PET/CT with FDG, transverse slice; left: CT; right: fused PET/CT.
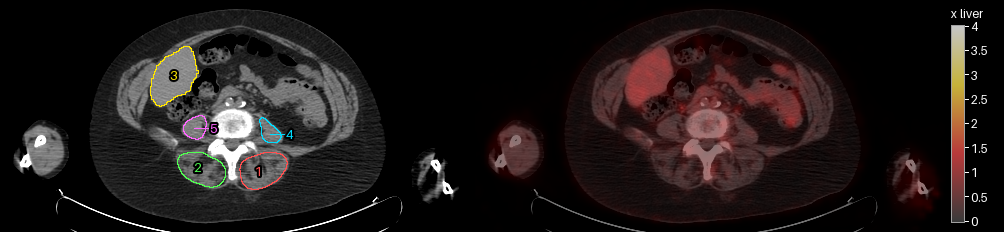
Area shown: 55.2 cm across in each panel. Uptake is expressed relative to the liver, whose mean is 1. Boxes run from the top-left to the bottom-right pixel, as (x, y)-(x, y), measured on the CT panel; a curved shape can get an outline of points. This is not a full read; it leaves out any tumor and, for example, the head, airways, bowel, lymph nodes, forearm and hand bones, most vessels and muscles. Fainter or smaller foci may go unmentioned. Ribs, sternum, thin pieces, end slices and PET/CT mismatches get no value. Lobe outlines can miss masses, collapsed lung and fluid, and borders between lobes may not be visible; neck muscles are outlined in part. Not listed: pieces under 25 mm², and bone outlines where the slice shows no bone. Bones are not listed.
Abdominal level.
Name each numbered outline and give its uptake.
1: left paraspinal muscles, about 0.3 x liver
2: right paraspinal muscles, about 0.3 x liver
3: liver, here 1.0 times the whole liver's mean
4: left psoas muscle, about 0.4 x liver
5: right psoas muscle, about 0.3 x liver
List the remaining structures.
Left common iliac artery: (236, 99)-(245, 106)
Right common iliac artery: (225, 97)-(232, 105)